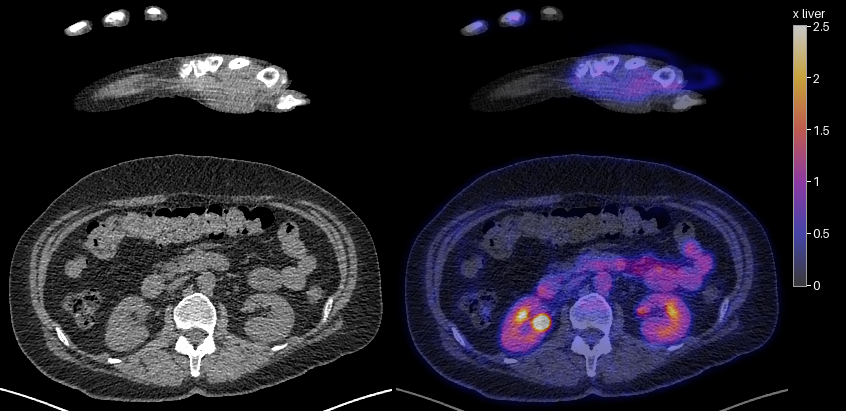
[18F]FDG PET/CT, transverse slice; CT on the left, PET fused with CT on the right.
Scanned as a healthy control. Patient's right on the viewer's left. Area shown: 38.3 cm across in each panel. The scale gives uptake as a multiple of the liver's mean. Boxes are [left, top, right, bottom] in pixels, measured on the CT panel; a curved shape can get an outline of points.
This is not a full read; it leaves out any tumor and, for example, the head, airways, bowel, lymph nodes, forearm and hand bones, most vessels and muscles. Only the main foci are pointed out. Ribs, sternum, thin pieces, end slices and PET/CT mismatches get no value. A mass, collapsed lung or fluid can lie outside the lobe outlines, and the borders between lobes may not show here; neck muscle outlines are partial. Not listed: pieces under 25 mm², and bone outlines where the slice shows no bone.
Abdomen.
Left kidney, [244, 293, 294, 343], mean uptake 1.2 times the liver's. Right kidney, [104, 296, 149, 351], mean uptake 1.2 times the liver's. Pancreas: [158, 256, 183, 277]. Aorta [196, 272, 215, 292]: mean uptake 0.8 times the liver's. Inferior vena cava at [169, 278, 184, 289]. The left deep back muscles are at [203, 345, 262, 380], mean uptake 0.2 times the liver's. Right deep back muscles [126, 351, 187, 383]: mean uptake 0.2 times the liver's. The left psoas is at [220, 307, 225, 330]. Right psoas: [163, 310, 173, 337]. Vertebrae (parts of two levels), [174, 293, 216, 352] and [175, 336, 185, 350] and [181, 342, 210, 375], mean uptake 0.5 times the liver's. Right ribs at [55, 324, 66, 344] and [107, 358, 120, 363]. The left ribs are at [325, 299, 331, 316] and [272, 344, 287, 349].
Increased uptake in or close to the right kidney lies at [122, 310, 130, 320] and [137, 315, 153, 330]; brightest of these: peak over 2.5 x liver, where the scale ends.